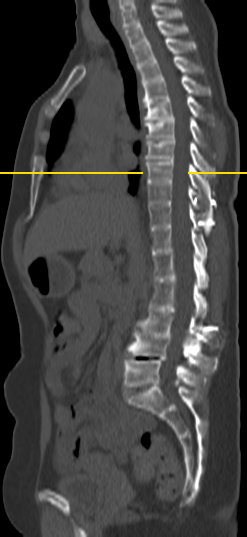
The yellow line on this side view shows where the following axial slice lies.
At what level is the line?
The line crosses the T9 vertebral body.
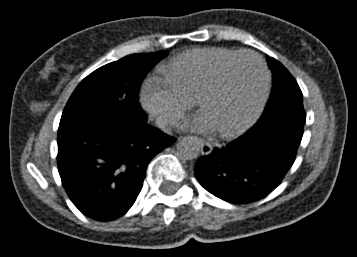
Transverse CT slice, soft-tissue window.
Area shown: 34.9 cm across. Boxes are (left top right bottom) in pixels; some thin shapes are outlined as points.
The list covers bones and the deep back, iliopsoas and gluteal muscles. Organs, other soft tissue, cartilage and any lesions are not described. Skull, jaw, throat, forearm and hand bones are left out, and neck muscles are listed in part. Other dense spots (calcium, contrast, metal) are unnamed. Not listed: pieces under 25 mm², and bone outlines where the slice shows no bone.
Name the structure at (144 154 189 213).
T9.
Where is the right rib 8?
At (67 199 84 219).
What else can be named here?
Part of T8: (164 210 173 224)
Left rib 6: (307 111 313 122)
Right rib 9: (125 183 147 216)
Right rib 7: (53 166 59 184)
Left rib 4: (250 37 275 56)
Left rib 8: (291 156 301 172)
Sternum: (171 31 198 45)
Right scapula: (28 164 46 186)
Left rib 5: (296 77 307 95)
Right paraspinal muscles: (133 207 163 227)
Left rib 10: outline 192,179 206,191 236,209 225,209 204,201 192,183
Left paraspinal muscles: (177 208 224 226)
Right rib 6: (51 140 56 156)
Right rib 5: (53 111 61 129)
Left rib 7: (302 130 309 145)
Right rib 4: (80 53 115 78)
Left rib 9: (261 182 286 202)
Part of T10: (179 185 192 196) and (191 197 201 209)